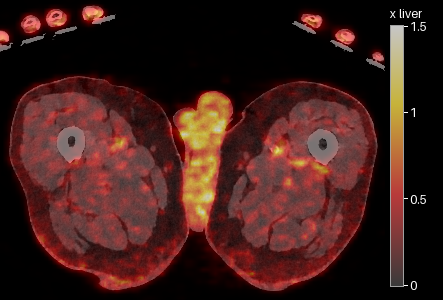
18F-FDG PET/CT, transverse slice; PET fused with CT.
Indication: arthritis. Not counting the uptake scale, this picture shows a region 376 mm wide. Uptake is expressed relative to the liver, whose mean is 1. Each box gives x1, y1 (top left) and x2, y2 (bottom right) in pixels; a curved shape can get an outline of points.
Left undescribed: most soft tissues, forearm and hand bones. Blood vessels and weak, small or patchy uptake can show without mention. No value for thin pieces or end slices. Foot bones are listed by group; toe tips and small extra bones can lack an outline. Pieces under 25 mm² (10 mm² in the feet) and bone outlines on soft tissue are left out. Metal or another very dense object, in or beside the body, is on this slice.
The slice passes through the thighs.
Left femur x1=308 y1=128 x2=339 y2=163: mean uptake 0.1 times the liver's. The right femur is at x1=56 y1=125 x2=86 y2=162, mean uptake 0.1 times the liver's.
A focus of increased uptake lies between the thighs, at x1=179 y1=93 x2=228 y2=149; peak above 1.5 times the liver's mean, the top of the scale. Increased uptake between the thighs covers x1=184 y1=153 x2=216 y2=220 (peak above 1.5 times the liver's mean, the top of the scale).